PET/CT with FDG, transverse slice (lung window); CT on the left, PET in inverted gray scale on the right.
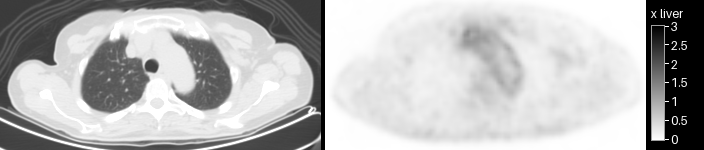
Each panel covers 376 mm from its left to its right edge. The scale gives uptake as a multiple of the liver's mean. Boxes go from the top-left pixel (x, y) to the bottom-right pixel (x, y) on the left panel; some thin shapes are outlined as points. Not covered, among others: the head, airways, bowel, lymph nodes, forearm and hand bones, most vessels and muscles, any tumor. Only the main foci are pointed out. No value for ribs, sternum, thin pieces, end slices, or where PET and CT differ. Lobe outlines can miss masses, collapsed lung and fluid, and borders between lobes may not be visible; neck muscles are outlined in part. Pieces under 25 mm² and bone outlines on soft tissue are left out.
Thoracic level.
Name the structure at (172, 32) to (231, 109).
Left upper lobe, mean uptake 0.2 times the liver's.
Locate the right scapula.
Outline (46, 89) (50, 91) (54, 103) (62, 112) (66, 112) (67, 115) (84, 124) (99, 124) (100, 128) (93, 128) (85, 132) (81, 131) (82, 127) (76, 120) (66, 118) (50, 99) (40, 95) (40, 92).
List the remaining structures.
Left ribs: (201, 29) to (207, 39) and (231, 68) to (237, 82) and (170, 92) to (202, 117) and (219, 103) to (229, 112)
Vertebra: outline (155, 79) (165, 84) (167, 100) (181, 107) (184, 113) (170, 109) (159, 118) (148, 111) (132, 113) (135, 107) (146, 103) (147, 86); mean uptake 0.7 times the liver's
Left deep back muscles: (163, 113) to (185, 127); mean uptake 0.3 times the liver's
Right deep back muscles: (130, 113) to (154, 127); mean uptake 0.3 times the liver's
Right ribs: (110, 30) to (118, 39) and (80, 58) to (86, 73) and (78, 100) to (89, 112) and (106, 109) to (127, 120)
Sternum: (134, 15) to (184, 32)
Aorta: (159, 44) to (192, 89); mean uptake 0.7 times the liver's
Right upper lobe: (81, 36) to (149, 112); mean uptake 0.2 times the liver's
Left scapula: outline (267, 80) (276, 81) (278, 86) (264, 94) (240, 117) (242, 124) (240, 127) (223, 122) (215, 123) (219, 118) (231, 117) (246, 109) (259, 97)